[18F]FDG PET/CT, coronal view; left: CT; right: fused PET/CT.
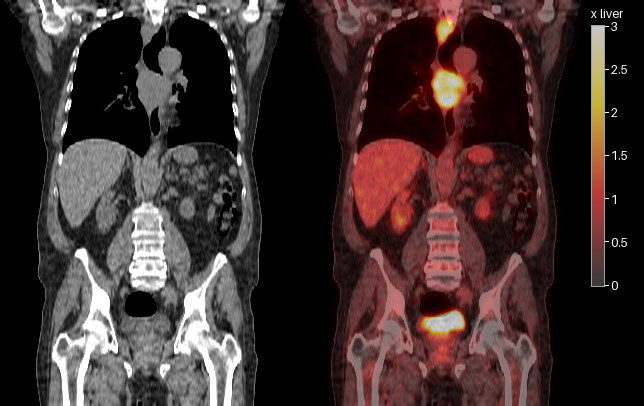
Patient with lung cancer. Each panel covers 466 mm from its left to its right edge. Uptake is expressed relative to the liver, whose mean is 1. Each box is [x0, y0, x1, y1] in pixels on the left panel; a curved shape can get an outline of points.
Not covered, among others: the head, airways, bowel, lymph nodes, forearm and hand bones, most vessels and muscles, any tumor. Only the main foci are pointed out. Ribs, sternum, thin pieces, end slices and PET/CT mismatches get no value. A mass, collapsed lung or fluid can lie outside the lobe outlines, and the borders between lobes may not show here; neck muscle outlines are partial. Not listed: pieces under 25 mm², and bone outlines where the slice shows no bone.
The plane lies in the middle of the trunk.
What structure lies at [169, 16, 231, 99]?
Left upper lobe, mean uptake 0.1 times the liver's.
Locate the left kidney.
At [180, 197, 193, 218].
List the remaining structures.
Sacrum: [132, 281, 162, 289]
Pancreas: [183, 169, 205, 183]; mean uptake 0.5 times the liver's
Right iliopsoas: [90, 219, 132, 293]; mean uptake 0.4 times the liver's
Right femur: [53, 325, 107, 405]; mean uptake 0.3 times the liver's
Left femur: [184, 325, 240, 405]; mean uptake 0.3 times the liver's
Left adrenal gland: [166, 166, 176, 180]
Right ribs: [113, 12, 121, 18] and [92, 25, 99, 30] and [80, 34, 85, 43] and [73, 47, 78, 55] and [70, 62, 74, 71] and [67, 81, 72, 93] and [65, 100, 70, 111] and [62, 122, 66, 136] and [59, 153, 61, 165] and [54, 187, 57, 196]
Left lower lobe: [167, 81, 236, 155] and [173, 87, 175, 90]; mean uptake 0.1 times the liver's
Left gluteus medius: [215, 262, 240, 330]; mean uptake 0.3 times the liver's
Portal and splenic vein: [180, 169, 188, 174]
Stomach: [172, 147, 197, 165]; mean uptake 1.0 times the liver's
Left inferior pubic (ischiopubic) ramus and ischium: [160, 362, 169, 377]
Left clavicle: [197, 6, 204, 11]
Right humerus: [39, 0, 64, 33]; mean uptake 0.2 times the liver's
Right upper lobe: [73, 19, 141, 86]; mean uptake 0.2 times the liver's
Aorta: [141, 141, 160, 193] and [159, 47, 180, 74]; mean uptake 0.7 times the liver's
Left ilium and acetabulum: outline 218,253 222,253 226,261 223,262 220,271 217,271 212,280 209,281 205,290 204,314 208,330 196,330 195,333 191,333 187,337 186,343 190,352 174,352 175,340 185,314 185,297 187,294 193,294 194,290 197,290 207,280 213,271 213,265; mean uptake 0.4 times the liver's
Right lower lobe: [63, 75, 149, 155]; mean uptake 0.2 times the liver's
Left iliopsoas: outline 165,212 175,230 182,237 187,250 187,277 193,278 197,272 207,272 206,277 195,287 193,293 184,293 183,287 180,286 176,275 172,271 169,256 166,252 166,231 163,227 163,215; mean uptake 0.4 times the liver's
Right adrenal gland: [127, 156, 129, 168]
Right gluteus medius: [52, 259, 82, 336]; mean uptake 0.4 times the liver's
Spleen: [229, 166, 236, 174]
Left humerus: [243, 0, 258, 21]
Urinary bladder: [122, 319, 134, 333] and [160, 319, 169, 333]; peak over 3 x liver, where the scale ends
Left atrium: [145, 97, 159, 108]
Right inferior pubic (ischiopubic) ramus: [124, 362, 131, 377]
Right clavicle: [97, 9, 105, 15]
Right gluteus minimus: outline 84,281 87,281 91,294 88,314 79,330 65,333 77,321; mean uptake 0.5 times the liver's
Vertebrae (parts of six levels): [145, 0, 166, 8] and [150, 9, 162, 21] and [134, 203, 160, 214] and [132, 215, 163, 236] and [133, 237, 164, 258] and [129, 259, 165, 277]; mean uptake 0.7 times the liver's
Liver: [59, 141, 126, 227]; here 1.1 times the whole liver's mean
Right ilium and acetabulum: outline 76,250 85,250 89,271 97,286 101,287 104,293 107,294 108,314 116,337 117,352 113,352 112,349 106,349 106,337 99,330 87,330 86,327 83,327 88,318 92,302 92,284 81,259 75,255; mean uptake 0.5 times the liver's
Left gluteus minimus: [204, 287, 217, 333]
Left iliac vein: [165, 284, 176, 305]
Right kidney: [96, 191, 115, 230]; mean uptake 1.3 times the liver's
Right scapula: [73, 16, 80, 21]
Pulmonary artery: [176, 75, 187, 86]
Right middle lobe: [73, 84, 106, 93]
Left ribs: [188, 9, 198, 18] and [210, 22, 216, 27] and [221, 34, 226, 43] and [228, 50, 232, 58] and [230, 66, 234, 74] and [231, 84, 235, 93] and [232, 103, 237, 115] and [235, 128, 239, 140] and [237, 156, 240, 165] and [242, 187, 245, 193]
On PET there is increased uptake at [128, 312, 168, 333], in or next to the urinary bladder (peak over 3 x liver, where the scale ends).
Increased uptake in the chest, near the midline, next to the right lower lobe covers [137, 69, 170, 105] (peak over 3 x liver, where the scale ends). There is a focus of increased uptake in the chest, near the midline, next to the right upper lobe and the spine (peak uptake 2.9 times the liver's mean), at [141, 19, 158, 43].